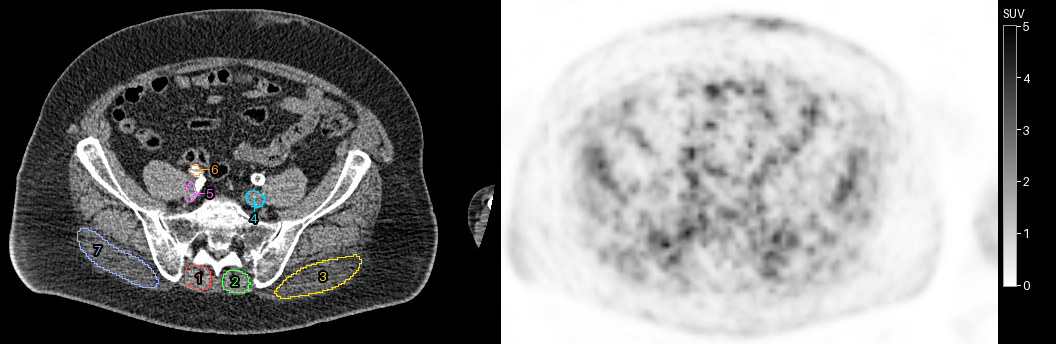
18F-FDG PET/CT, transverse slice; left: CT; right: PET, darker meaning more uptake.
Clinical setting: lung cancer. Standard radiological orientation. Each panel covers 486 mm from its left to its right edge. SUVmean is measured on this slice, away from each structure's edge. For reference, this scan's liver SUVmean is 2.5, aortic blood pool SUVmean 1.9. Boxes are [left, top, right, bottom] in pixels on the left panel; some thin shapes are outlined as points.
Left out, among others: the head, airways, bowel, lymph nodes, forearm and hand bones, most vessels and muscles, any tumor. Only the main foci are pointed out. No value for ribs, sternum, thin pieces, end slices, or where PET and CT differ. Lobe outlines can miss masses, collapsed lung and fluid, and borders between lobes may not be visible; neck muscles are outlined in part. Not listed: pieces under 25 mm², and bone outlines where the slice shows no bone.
The slice passes through the pelvis.
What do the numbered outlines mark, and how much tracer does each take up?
1: right deep back muscles, SUVmean 0.8
2: left deep back muscles, SUVmean 0.9
3: left gluteus maximus, SUVmean 1.0
4: left iliac vein, SUVmean 2.0, below the liver
5: right iliac vein
6: right iliac artery
7: right gluteus maximus, SUVmean 1.3
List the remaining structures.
Left iliac artery: [251, 173, 264, 184]
Left gluteus medius: [294, 177, 379, 261]; SUVmean 1.3
Right gluteus medius: [69, 170, 147, 250]; SUVmean 1.3
Right gluteus minimus: [91, 179, 105, 192]
Left iliopsoas: [262, 154, 345, 218]; SUVmean 1.0
Right iliopsoas: [108, 154, 185, 209]; SUVmean 1.2
Left ilium: outline 354,148 370,160 356,187 337,206 308,223 299,234 280,274 272,283 258,287 254,280 255,259 280,233 281,223 313,212 330,195 344,171 348,151; SUVmean 2.2
Right ilium: outline 89,136 95,136 99,141 110,170 123,191 139,205 159,212 162,229 182,254 181,275 177,280 160,272 136,212 101,184 79,159 77,147; SUVmean 2.3
Sacrum: [160, 200, 279, 275]; SUVmean 2.0